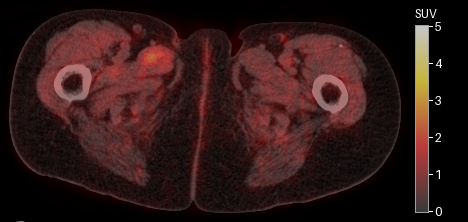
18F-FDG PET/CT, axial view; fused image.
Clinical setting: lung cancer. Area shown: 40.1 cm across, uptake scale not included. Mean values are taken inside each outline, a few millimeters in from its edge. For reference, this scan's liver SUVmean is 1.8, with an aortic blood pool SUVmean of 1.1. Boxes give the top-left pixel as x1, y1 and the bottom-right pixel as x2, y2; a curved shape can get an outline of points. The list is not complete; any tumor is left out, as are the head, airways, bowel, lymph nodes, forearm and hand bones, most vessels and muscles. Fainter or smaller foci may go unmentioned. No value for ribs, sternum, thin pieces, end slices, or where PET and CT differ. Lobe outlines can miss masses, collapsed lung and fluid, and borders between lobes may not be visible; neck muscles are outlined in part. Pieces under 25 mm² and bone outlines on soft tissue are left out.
Level of the upper thighs, below the pelvic bones.
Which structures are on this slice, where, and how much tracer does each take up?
The left gluteus maximus is at x1=254 y1=123 x2=317 y2=183, mean SUV 0.6. Right gluteus maximus, x1=72 y1=113 x2=145 y2=180, mean SUV 0.5. Left femur, x1=312 y1=74 x2=347 y2=112, mean SUV 0.6. Right femur x1=54 y1=64 x2=91 y2=101: mean SUV 0.6.